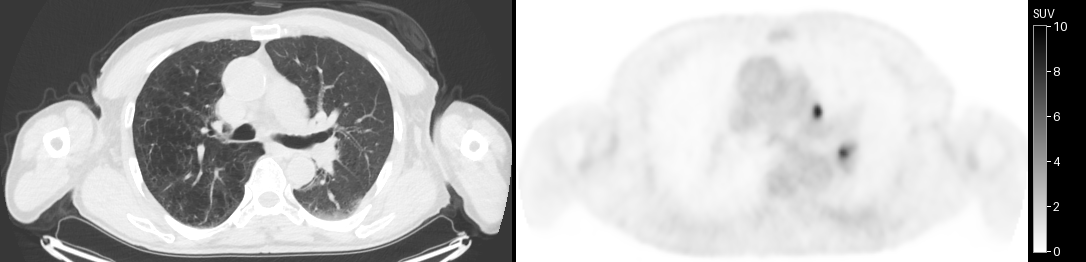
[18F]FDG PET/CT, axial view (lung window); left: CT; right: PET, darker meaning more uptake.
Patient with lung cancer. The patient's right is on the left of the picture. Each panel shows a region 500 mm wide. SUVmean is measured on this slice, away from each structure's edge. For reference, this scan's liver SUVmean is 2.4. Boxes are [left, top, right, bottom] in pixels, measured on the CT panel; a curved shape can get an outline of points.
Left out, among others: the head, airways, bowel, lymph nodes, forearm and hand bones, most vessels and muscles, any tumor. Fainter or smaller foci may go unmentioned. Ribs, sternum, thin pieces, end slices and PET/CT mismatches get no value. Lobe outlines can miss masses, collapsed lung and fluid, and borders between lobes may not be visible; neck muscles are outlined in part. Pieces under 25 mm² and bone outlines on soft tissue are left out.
Chest.
Left lower lobe, [294, 159, 370, 220], SUVmean 1.0, below the liver. Right lower lobe outline 248,142 260,142 263,153 257,157 243,185 242,200 218,224 231,207 235,192 232,171 241,148: SUVmean 0.5, well below the liver. The left upper lobe is at [264, 34, 393, 187], SUVmean 0.5, well below the liver. Right upper lobe [132, 39, 259, 227]: SUVmean 0.4, well below the liver. The aorta is at [226, 59, 265, 100] and [286, 156, 314, 186], SUVmean 1.8, below the liver. Pulmonary artery [267, 80, 299, 123] and [322, 147, 333, 160]: SUVmean 1.7 away from the focus, below the liver. Left deep back muscles [271, 217, 304, 237]: SUVmean 0.8. Right deep back muscles, [233, 218, 265, 238], SUVmean 0.9. Left humerus [461, 130, 487, 159]: SUVmean 0.5. Right humerus [43, 127, 69, 156]: SUVmean 0.4. Left scapula at [356, 214, 392, 236]. The right scapula is at outline 128,214 146,219 159,232 172,235 173,240 167,241 156,233 138,227 129,220. The sternum is at [250, 25, 280, 39]. The vertebra is at outline 268,158 276,163 284,176 282,197 298,212 302,221 297,224 281,212 256,213 238,227 235,222 239,214 253,199 249,181 254,168, SUVmean 1.8. Right ribs at [146, 51, 169, 72] and [125, 104, 133, 127] and [130, 159, 143, 196] and outline 246,186 251,197 236,220 211,235 188,238 167,220 170,218 197,230 215,228 239,207. Left ribs: [369, 57, 389, 81] and [394, 115, 401, 140] and [375, 165, 390, 194] and [286, 188, 295, 202] and outline 299,206 311,216 327,222 346,220 366,212 356,225 341,231 311,225 300,213.
There is a focus of increased uptake in the chest, left of the midline, next to the pulmonary artery and the left upper lobe (peak SUV 8.5 in this picture), at [297, 105, 306, 118]. A focus of increased uptake lies in the pulmonary artery, at [322, 147, 333, 159]; peak SUV 7.0 in this picture.